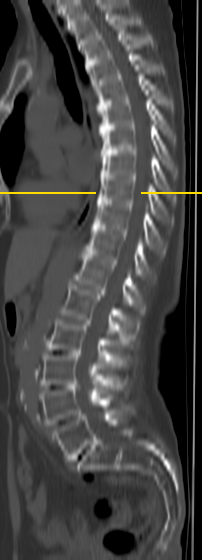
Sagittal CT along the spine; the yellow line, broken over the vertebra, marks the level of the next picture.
The slice is at T9.
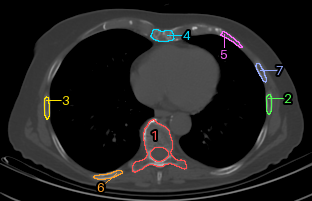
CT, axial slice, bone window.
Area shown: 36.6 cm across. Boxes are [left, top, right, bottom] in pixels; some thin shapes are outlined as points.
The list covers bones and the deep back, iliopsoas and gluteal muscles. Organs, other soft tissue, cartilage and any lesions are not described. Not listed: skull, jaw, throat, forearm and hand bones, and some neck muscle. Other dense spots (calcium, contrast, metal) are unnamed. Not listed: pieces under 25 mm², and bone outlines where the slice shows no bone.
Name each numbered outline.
1: T9 vertebra
2: left 7th rib
3: right 7th rib
4: sternum
5: left 5th rib
6: right 9th rib
7: left 6th rib
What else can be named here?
Part of T8: [157, 171, 161, 180]
Left 8th rib: [256, 128, 266, 148]
Left 9th rib: [210, 165, 239, 174]
Right 5th rib: [83, 24, 104, 36]
Right 6th rib: [47, 61, 59, 82]
Right 8th rib: [52, 135, 67, 160]
Left deep back muscles: [163, 167, 198, 182]
Right deep back muscles: [126, 169, 155, 183]